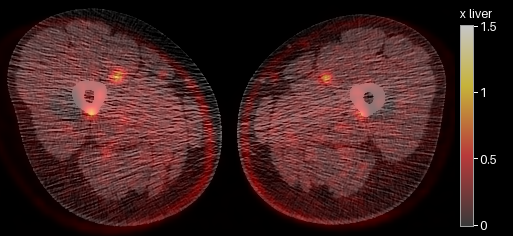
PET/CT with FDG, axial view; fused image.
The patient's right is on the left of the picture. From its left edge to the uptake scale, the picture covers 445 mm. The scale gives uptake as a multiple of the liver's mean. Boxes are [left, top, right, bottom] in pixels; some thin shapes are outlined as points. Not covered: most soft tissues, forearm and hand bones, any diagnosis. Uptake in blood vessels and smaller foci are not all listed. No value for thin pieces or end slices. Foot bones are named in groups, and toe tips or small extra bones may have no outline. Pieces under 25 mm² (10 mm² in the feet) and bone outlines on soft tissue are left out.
Thigh level.
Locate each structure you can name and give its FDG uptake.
[{"structure": "left femur", "location": "[349, 82, 385, 116]", "uptake": "mean uptake 0.2 times the liver's"}, {"structure": "right femur", "location": "[71, 79, 107, 114]", "uptake": "mean uptake 0.4 times the liver's"}]